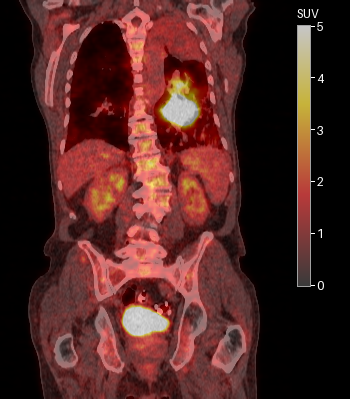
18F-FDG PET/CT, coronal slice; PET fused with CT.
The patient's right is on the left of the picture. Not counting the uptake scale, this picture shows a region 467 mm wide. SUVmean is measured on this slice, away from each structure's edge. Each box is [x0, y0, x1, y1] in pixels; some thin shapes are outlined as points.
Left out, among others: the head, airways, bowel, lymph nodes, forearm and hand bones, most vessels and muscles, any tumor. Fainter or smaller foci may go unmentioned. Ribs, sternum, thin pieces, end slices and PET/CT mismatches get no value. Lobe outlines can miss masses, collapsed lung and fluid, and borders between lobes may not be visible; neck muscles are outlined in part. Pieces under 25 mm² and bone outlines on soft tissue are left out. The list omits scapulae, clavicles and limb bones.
The plane lies in the back part of the trunk.
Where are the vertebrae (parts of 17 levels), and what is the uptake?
At [134, 0, 138, 5] and [156, 6, 160, 10] and [123, 7, 148, 18] and [122, 19, 148, 38] and [127, 39, 143, 53] and [130, 54, 141, 66] and [133, 67, 141, 70] and [136, 75, 140, 78] and [137, 88, 141, 89] and [137, 92, 141, 95] and [136, 101, 141, 104] and [130, 107, 150, 121] and [128, 120, 155, 138] and [130, 137, 158, 156] and [134, 154, 166, 177] and [136, 169, 169, 192] and [133, 191, 171, 211] and [133, 206, 163, 226] and outline 134,225 136,225 137,227 143,227 144,229 153,229 155,230 155,233 157,234 157,241 156,241 155,239 151,239 149,235 149,232 148,231 146,231 145,229 144,229 143,231 142,231 141,229 137,229 136,231 132,234 132,235 128,235 128,234 126,233 127,230 129,230 130,229 130,227 133,227 and [131, 238, 153, 244] and [117, 245, 165, 261]; SUVmean 2.2.
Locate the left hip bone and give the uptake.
Outline 205,230 212,232 213,237 205,247 198,262 196,278 197,291 204,307 206,321 204,329 192,341 193,347 190,357 180,368 174,370 169,360 177,346 178,328 184,308 184,296 178,289 182,274 181,259 185,264 196,254 201,236; SUVmean 1.1.
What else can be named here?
Left gluteus medius: [202, 242, 246, 321]; SUVmean 0.7
Right psoas: [115, 184, 133, 235]; SUVmean 1.2
Right deep back muscles: [114, 0, 131, 14]; SUVmean 0.8
Right lower lobe: [65, 67, 132, 149]; SUVmean 0.6
Left iliopsoas: [183, 245, 193, 258]
Right ribs: [116, 21, 123, 27] and [79, 28, 89, 42] and [123, 34, 124, 38] and [70, 52, 75, 65] and [66, 71, 71, 80] and [65, 84, 69, 93] and [65, 97, 69, 108] and [64, 114, 67, 126] and [60, 140, 63, 153] and [58, 180, 61, 188] and [69, 212, 75, 218]
Liver: [60, 140, 122, 198]; SUVmean 1.6
Left deep back muscles: [141, 0, 157, 12]; SUVmean 1.0
Left ribs: [147, 22, 151, 27] and [188, 22, 196, 35] and [200, 43, 205, 53] and [205, 62, 210, 70] and [208, 77, 212, 85] and [210, 94, 214, 104] and [214, 114, 218, 126] and [221, 139, 226, 149] and [230, 172, 232, 181]
Right gluteus medius: [51, 245, 89, 332]; SUVmean 0.7
Aorta: [144, 45, 164, 104]; SUVmean 1.4
Left kidney: [177, 170, 208, 224]; SUVmean 2.0
Spleen: [180, 146, 228, 205]; SUVmean 1.8
Left psoas: [167, 193, 182, 239]; SUVmean 0.8
Right hip bone: [95, 305, 124, 372] and outline 78,240 87,240 91,248 103,257 105,276 111,293 101,301 97,301 97,296 95,295 92,264 86,253 76,243; SUVmean 1.4
Left upper lobe: outline 164,45 168,53 180,62 182,60 197,60 201,62 206,82 205,93 188,80 188,73 184,70 182,72 182,69 180,70 174,61 166,61 164,63 164,60 168,57; SUVmean 1.0
Left gluteus minimus: outline 202,283 212,301 218,307 221,315 220,319 207,308 203,301 and [200, 268, 202, 278]; SUVmean 0.7
Sacrum: [105, 259, 180, 293]; SUVmean 1.7
Right kidney: [84, 167, 126, 222]; SUVmean 2.2
Right adrenal gland: [120, 157, 124, 164]
Left lower lobe: [158, 124, 182, 151] and [164, 62, 181, 76] and [184, 131, 194, 147] and [196, 120, 202, 141] and [210, 122, 212, 130] and [206, 96, 209, 100] and [209, 111, 211, 117]
Right upper lobe: [71, 22, 129, 95]; SUVmean 0.6
Right gluteus maximus: [41, 287, 55, 327] and [69, 390, 73, 398]; SUVmean 0.5
An area of increased uptake lies in the chest, left of the midline, next to the left upper lobe, covering [158, 77, 199, 128]; peak above SUV 5, the top of the scale.
Further areas of uptake in the abdomen or pelvis: [122, 307, 167, 334]; peak above SUV 5, the top of the scale.